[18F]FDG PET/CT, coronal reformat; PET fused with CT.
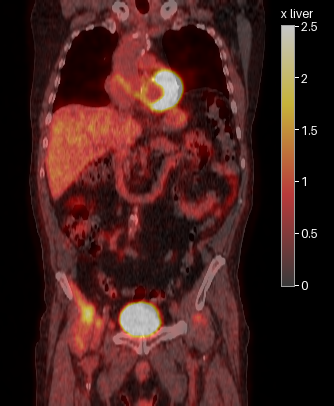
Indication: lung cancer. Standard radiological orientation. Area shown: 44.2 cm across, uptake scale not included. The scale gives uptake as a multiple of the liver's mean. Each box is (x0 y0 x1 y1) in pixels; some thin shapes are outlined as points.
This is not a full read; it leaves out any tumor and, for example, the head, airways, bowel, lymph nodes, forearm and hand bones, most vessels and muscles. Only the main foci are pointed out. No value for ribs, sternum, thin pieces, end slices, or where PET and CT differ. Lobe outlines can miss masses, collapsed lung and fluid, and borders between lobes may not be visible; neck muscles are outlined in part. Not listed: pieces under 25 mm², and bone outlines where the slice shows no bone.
The plane lies in the middle of the trunk.
[{"structure": "urinary bladder", "location": "(119 306 158 333)", "uptake": "peak above 2.5 times the liver's mean, the top of the scale"}, {"structure": "liver", "location": "(46 106 142 199)", "uptake": "here 1.0 times the whole liver's mean"}, {"structure": "left lower lobe", "location": "(207 84 227 96)"}, {"structure": "right lower lobe", "location": "(86 100 102 105)"}, {"structure": "right middle lobe", "location": "(53 69 107 108)", "uptake": "mean uptake 0.2 times the liver's"}, {"structure": "left upper lobe", "location": "(163 28 224 90)", "uptake": "mean uptake 0.2 times the liver's"}, {"structure": "right upper lobe", "location": "(61 28 116 71)", "uptake": "mean uptake 0.2 times the liver's"}, {"structure": "pancreas", "location": "(150 137 177 152) and (124 153 132 174)", "uptake": "mean uptake 0.7 times the liver's"}, {"structure": "stomach", "location": "(160 109 186 133)", "uptake": "mean uptake 0.8 times the liver's"}, {"structure": "left thyroid lobe", "location": "(143 0 158 18)"}, {"structure": "right thyroid lobe", "location": "(130 0 142 18)"}, {"structure": "myocardium", "location": "(152 75 177 111)", "uptake": "above 2.5 times the liver's mean, the top of the scale"}, {"structure": "left atrium", "location": "(141 81 156 105)", "uptake": "mean uptake 1.0 times the liver's"}, {"structure": "right atrium", "location": "(104 75 134 108)", "uptake": "mean uptake 0.8 times the liver's"}, {"structure": "left ventricle", "location": "(152 81 167 105)", "uptake": "mean uptake 1.6 times the liver's"}, {"structure": "aorta", "location": "(113 34 146 86) and (128 209 137 236)", "uptake": "mean uptake 0.7 times the liver's"}, {"structure": "left external iliac artery", "location": "(171 303 176 308)"}, {"structure": "right external iliac artery", "location": "(102 306 107 314)"}, {"structure": "left external iliac or femoral vein", "location": "(170 306 176 318)"}, {"structure": "right external iliac or femoral vein", "location": "(102 312 108 327)"}, {"structure": "inferior vena cava", "location": "(119 109 132 121)", "uptake": "mean uptake 0.7 times the liver's"}, {"structure": "portal and splenic vein", "location": "(120 147 129 152) and (153 153 159 155)"}, {"structure": "pulmonary artery", "location": "(138 56 153 68)", "uptake": "mean uptake 0.8 times the liver's"}, {"structure": "left gluteus medius", "location": "(220 278 230 305)"}, {"structure": "left gluteus minimus", "location": "(209 275 222 311)", "uptake": "mean uptake 0.2 times the liver's"}, {"structure": "left iliopsoas", "location": "outline 204,269 206,269 206,274 203,283 194,297 195,321 190,327 181,318 178,309 182,297 188,293 195,281 201,277 and (193 328 212 352)", "uptake": "mean uptake 0.3 times the liver's"}, {"structure": "right iliopsoas", "location": "(69 290 100 355)", "uptake": "mean uptake 1.0 times the liver's away from the focus"}, {"structure": "left acetabulum and pubic bone", "location": "(143 322 186 352)", "uptake": "mean uptake 0.4 times the liver's"}, {"structure": "left ilium", "location": "outline 216,256 221,256 224,259 223,264 219,265 219,268 211,278 211,283 208,284 205,290 203,305 201,308 196,308 195,303 199,290 208,274 209,265", "uptake": "mean uptake 0.3 times the liver's"}, {"structure": "right pubic bone", "location": "(114 334 141 352)", "uptake": "mean uptake 0.6 times the liver's"}, {"structure": "right ilium", "location": "(56 272 71 299)", "uptake": "mean uptake 0.4 times the liver's"}, {"structure": "left clavicle", "location": "(160 0 176 18)", "uptake": "mean uptake 0.2 times the liver's"}, {"structure": "right clavicle", "location": "(113 3 128 21)", "uptake": "mean uptake 0.3 times the liver's"}, {"structure": "right ribs", "location": "(105 22 114 33) and (86 25 93 30) and (72 31 78 36) and (64 44 70 49) and (59 59 63 68) and (55 78 59 86) and (49 94 54 102) and (46 116 50 124) and (43 137 47 146) and (40 169 43 177)"}, {"structure": "left ribs", "location": "(174 19 184 30) and (197 25 204 30) and (207 28 214 33) and (215 37 221 46) and (220 53 225 58) and (223 66 227 74) and (227 84 232 93) and (231 103 235 111) and (236 128 240 136) and (242 159 244 168)"}]
A focus of increased uptake lies in the right iliopsoas, at (86 309 89 318); peak uptake 2.2 times the liver's mean.